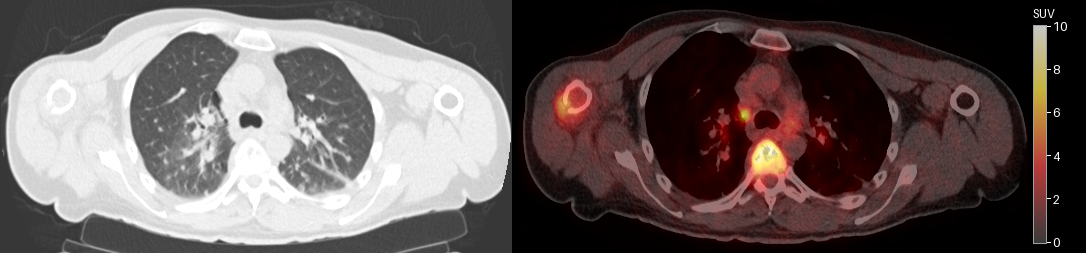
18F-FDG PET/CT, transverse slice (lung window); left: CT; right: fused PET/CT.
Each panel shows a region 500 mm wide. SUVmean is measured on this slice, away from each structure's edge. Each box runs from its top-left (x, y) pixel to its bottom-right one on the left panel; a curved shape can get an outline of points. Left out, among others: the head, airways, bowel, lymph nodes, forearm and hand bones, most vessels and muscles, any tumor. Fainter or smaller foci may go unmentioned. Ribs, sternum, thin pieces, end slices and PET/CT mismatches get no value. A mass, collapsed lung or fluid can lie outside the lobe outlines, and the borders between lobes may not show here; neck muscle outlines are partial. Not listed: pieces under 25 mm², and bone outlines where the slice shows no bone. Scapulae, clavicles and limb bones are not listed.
Thoracic level.
Left lower lobe, (278, 153) to (345, 195), SUVmean about 0.9. Right lower lobe at (186, 164) to (227, 198). Left upper lobe (274, 47) to (374, 181): SUVmean about 0.6. The right upper lobe is at (131, 31) to (237, 198), SUVmean about 0.7. Aorta, (234, 65) to (263, 95) and (266, 135) to (290, 158), SUVmean about 1.7. Pulmonary artery at (274, 101) to (280, 117). Left deep back muscles, (260, 198) to (291, 220), SUVmean about 1.0. Right deep back muscles (220, 196) to (250, 218): SUVmean about 1.1. The sternum is at (235, 30) to (274, 50). The vertebrae (parts of two levels) are at (235, 141) to (270, 174) and (255, 175) to (288, 201) and (238, 181) to (253, 194) and (249, 195) to (259, 208) and (223, 195) to (233, 203), overlapped by the focus. The right ribs are at (181, 24) to (202, 32) and (124, 75) to (134, 106) and (127, 141) to (136, 161) and outline (232, 173) (235, 180) (214, 208) (200, 211) (183, 211) (177, 208) (212, 196) (229, 180) and (141, 175) to (154, 192). Left ribs: (320, 44) to (342, 58) and (372, 99) to (380, 121) and (371, 144) to (380, 160) and outline (273, 167) (291, 187) (313, 201) (300, 197) (290, 197) (270, 177) (270, 171) and (357, 172) to (368, 186) and (323, 196) to (348, 208).
Increased uptake at the edge of the spine covers (233, 120) to (282, 185) (peak SUV 9.3 in this picture). Focal uptake in the chest, right of the midline, next to the right upper lobe, at (219, 105) to (237, 125): peak SUV 7.6 in this picture. Focal uptake at the level of the chest, 19 cm right of the midline, at (39, 85) to (72, 124): peak SUV 5.6 in this picture. There is a focus of increased uptake in the chest, right of the midline (peak SUV 3.4 in this picture), at (204, 123) to (210, 140). There is a focus of increased uptake in the chest, left of the midline, next to the left upper lobe (peak SUV 3.4 in this picture), at (303, 132) to (308, 138).